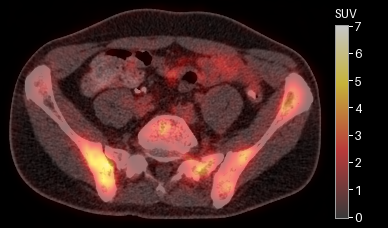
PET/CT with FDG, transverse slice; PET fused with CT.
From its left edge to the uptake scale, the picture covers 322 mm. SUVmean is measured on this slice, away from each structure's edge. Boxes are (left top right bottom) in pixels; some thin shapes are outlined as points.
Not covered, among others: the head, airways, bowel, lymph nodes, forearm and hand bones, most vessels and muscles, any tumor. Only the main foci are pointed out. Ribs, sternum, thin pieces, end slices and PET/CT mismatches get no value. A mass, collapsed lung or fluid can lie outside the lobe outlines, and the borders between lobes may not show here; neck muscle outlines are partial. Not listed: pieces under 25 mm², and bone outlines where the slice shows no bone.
Pelvis.
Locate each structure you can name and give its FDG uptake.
[{"structure": "left iliac artery", "location": "(194 93 203 101)"}, {"structure": "right iliac artery", "location": "(138 95 150 103)"}, {"structure": "left iliac vein", "location": "(174 104 198 123)", "uptake": "SUVmean about 1.5"}, {"structure": "right iliac vein", "location": "(133 102 147 118)"}, {"structure": "left deep back muscles", "location": "(168 184 207 206)", "uptake": "SUVmean about 0.7"}, {"structure": "right deep back muscles", "location": "(119 178 157 203)", "uptake": "SUVmean about 0.6"}, {"structure": "left gluteus medius", "location": "outline 298,115 304,115 304,126 297,143 263,174 242,185 239,181 251,161 288,121", "uptake": "SUVmean about 0.7"}, {"structure": "right gluteus medius", "location": "outline 31,104 38,107 80,152 92,173 90,180 82,180 54,162 34,134 28,115", "uptake": "SUVmean about 0.6"}, {"structure": "left psoas", "location": "(201 87 240 129)", "uptake": "SUVmean about 0.6"}, {"structure": "left iliacus", "location": "outline 279,90 280,109 269,125 247,145 230,148 228,141 244,129 270,96", "uptake": "SUVmean about 0.9"}, {"structure": "right psoas", "location": "(94 90 133 125)", "uptake": "SUVmean about 0.7"}, {"structure": "right iliacus", "location": "outline 57,90 100,130 100,138 87,137 71,125 57,105", "uptake": "SUVmean about 0.9"}, {"structure": "left ilium", "location": "outline 291,72 298,73 309,87 312,96 309,106 272,133 241,170 229,200 216,208 211,198 214,175 228,152 249,149 267,131 281,109 285,78", "uptake": "SUVmean about 2.6"}, {"structure": "right ilium", "location": "outline 41,64 49,67 53,98 70,128 88,141 100,142 101,151 112,167 115,192 106,202 99,195 87,158 76,142 32,98 27,97 25,79 34,67", "uptake": "SUVmean about 1.3 away from the focus"}, {"structure": "sacrum", "location": "outline 107,146 124,150 130,155 138,153 144,156 145,152 153,156 183,155 167,162 161,162 157,158 145,155 144,171 152,177 145,174 143,169 128,175 126,168 119,169 116,161 105,154 and (170 153 223 182) and (158 183 164 192)", "uptake": "SUVmean about 2.0"}, {"structure": "vertebra", "location": "(139 115 195 152)", "uptake": "SUVmean about 2.4"}]
Focal uptake in the right ilium, at (87 151 112 185): peak SUV 5.7 in this picture.